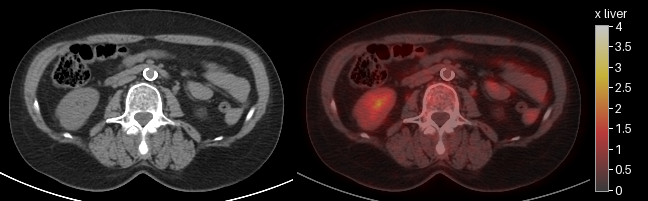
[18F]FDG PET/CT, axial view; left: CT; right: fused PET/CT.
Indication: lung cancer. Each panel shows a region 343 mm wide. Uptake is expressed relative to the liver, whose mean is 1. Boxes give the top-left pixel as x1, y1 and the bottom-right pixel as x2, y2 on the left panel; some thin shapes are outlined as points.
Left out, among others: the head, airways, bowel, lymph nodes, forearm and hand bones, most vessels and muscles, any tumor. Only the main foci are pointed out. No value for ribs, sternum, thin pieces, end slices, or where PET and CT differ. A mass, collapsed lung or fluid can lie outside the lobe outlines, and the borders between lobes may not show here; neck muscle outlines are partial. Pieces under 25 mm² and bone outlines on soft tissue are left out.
Abdomen.
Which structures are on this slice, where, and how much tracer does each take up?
| Structure | Location | Uptake |
|---|---|---|
| right kidney | x1=55 y1=87 x2=99 y2=128 | mean uptake 1.3 times the liver's |
| aorta | x1=142 y1=68 x2=157 y2=80 | - |
| inferior vena cava | x1=119 y1=75 x2=135 y2=83 | - |
| left deep back muscles | x1=149 y1=128 x2=192 y2=167 | mean uptake 0.4 times the liver's |
| right deep back muscles | x1=91 y1=127 x2=137 y2=165 | mean uptake 0.5 times the liver's |
| left psoas | x1=164 y1=90 x2=180 y2=116 | - |
| right psoas | x1=107 y1=92 x2=119 y2=114 | - |
| vertebrae (parts of two levels) | x1=107 y1=83 x2=175 y2=134 and x1=149 y1=126 x2=155 y2=132 and x1=128 y1=127 x2=137 y2=133 and x1=139 y1=142 x2=146 y2=152 | mean uptake 0.8 times the liver's |
| right ribs | x1=35 y1=101 x2=38 y2=111 and x1=64 y1=134 x2=71 y2=137 | - |
| left ribs | x1=247 y1=109 x2=253 y2=119 and x1=215 y1=137 x2=221 y2=140 | - |